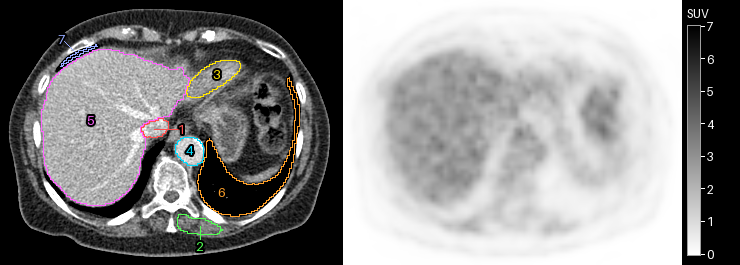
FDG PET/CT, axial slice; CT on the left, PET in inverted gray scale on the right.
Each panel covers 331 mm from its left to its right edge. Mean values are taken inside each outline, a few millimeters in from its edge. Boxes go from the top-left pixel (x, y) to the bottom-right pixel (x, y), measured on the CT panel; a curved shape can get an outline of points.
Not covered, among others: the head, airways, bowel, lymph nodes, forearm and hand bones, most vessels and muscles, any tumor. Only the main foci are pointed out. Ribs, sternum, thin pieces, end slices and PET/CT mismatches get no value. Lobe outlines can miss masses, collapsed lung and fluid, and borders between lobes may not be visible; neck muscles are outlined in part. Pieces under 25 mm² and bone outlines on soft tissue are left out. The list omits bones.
Level of the lung bases and upper abdomen.
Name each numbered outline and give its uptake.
1: inferior vena cava, SUVmean 1.9
2: left deep back muscles, SUVmean 1.2
3: right ventricle, SUVmean 1.6
4: aorta, SUVmean 2.3
5: liver, SUVmean 2.6
6: left lower lobe, SUVmean 0.5
7: right middle lobe
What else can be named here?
Right lower lobe: outline (161, 141) (163, 145) (152, 161) (140, 196) (128, 210) (107, 217) (81, 210) (70, 203) (103, 207) (122, 200) (137, 183) (147, 152)
Spleen: (254, 170) to (269, 179)
Stomach: (212, 106) to (246, 160); SUVmean 1.1
Right deep back muscles: (123, 214) to (166, 233); SUVmean 1.2